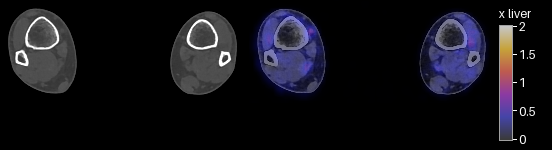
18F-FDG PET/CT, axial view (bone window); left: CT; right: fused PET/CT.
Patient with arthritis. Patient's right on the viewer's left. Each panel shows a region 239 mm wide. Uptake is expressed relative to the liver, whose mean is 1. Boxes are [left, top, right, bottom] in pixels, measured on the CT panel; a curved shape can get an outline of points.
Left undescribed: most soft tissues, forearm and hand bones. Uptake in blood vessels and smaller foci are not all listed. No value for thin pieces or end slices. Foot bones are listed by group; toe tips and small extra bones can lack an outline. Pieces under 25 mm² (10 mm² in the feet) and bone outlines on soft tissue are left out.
The slice passes through the lower legs.
| Structure | Location | Uptake |
|---|---|---|
| left fibula | [219, 51, 231, 65] | - |
| right fibula | [15, 49, 28, 65] | - |
| left tibia | [186, 18, 218, 50] | mean uptake 0.1 times the liver's |
| right tibia | [24, 15, 59, 50] | mean uptake 0.1 times the liver's |